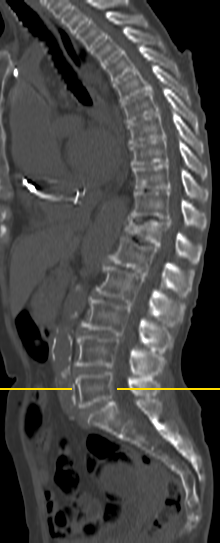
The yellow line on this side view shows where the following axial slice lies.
The line runs through the body of L5.
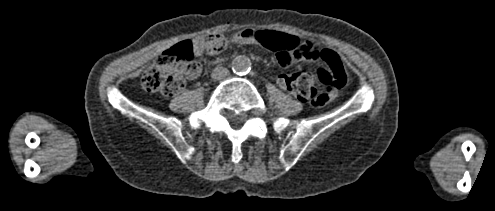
Transverse CT slice, soft-tissue window.
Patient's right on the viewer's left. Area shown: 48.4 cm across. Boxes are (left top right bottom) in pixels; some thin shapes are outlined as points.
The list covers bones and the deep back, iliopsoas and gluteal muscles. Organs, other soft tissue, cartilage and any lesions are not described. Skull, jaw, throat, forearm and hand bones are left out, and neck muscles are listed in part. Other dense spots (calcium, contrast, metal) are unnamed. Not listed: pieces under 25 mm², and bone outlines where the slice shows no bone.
Structures:
- L5 vertebra: outline 233,78 250,82 263,101 261,108 253,106 236,112 222,106 217,110 217,114 236,132 248,121 254,121 264,135 248,135 240,142 238,162 231,157 233,142 227,133 221,129 211,131 218,116 213,115 207,123 200,115 193,115 208,105 219,84
- Left ilium: outline 364,84 374,92 371,106 366,111 353,112 319,132 304,147 294,165 285,171 279,156 298,129 299,122 335,112
- Right ilium: outline 108,87 115,87 128,101 148,112 180,121 181,135 194,149 189,158 182,162 157,129 111,105 107,97
- Sacrum: (273 118 289 131) and (190 116 200 128)
- Left deep back muscles: (244 142 277 182)
- Right deep back muscles: (195 135 230 178)
- Left gluteus medius: (308 132 332 151)
- Right gluteus medius: (139 122 161 140)
- Left psoas: (267 86 300 114)
- Right psoas: (170 87 204 111)